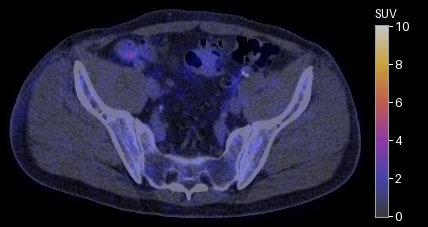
PET/CT with FDG, transverse slice; fused image.
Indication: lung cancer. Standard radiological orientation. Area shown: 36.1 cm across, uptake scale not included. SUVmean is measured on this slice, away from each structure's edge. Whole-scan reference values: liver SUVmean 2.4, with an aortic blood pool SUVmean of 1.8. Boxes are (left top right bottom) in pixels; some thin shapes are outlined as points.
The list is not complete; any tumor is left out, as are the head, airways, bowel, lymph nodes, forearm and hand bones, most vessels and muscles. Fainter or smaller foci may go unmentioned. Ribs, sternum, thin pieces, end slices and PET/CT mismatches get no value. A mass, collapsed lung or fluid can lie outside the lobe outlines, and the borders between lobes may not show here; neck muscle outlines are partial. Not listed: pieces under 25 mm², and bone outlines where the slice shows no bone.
Pelvic level.
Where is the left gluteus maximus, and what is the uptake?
At (242 158 335 200); mean SUV 0.4.
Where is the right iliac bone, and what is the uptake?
Outline 77,61 84,66 99,97 114,109 125,110 133,118 134,135 141,153 138,182 129,174 105,124 78,98 74,77; mean SUV 1.2.
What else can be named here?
Right gluteus medius: (29 72 114 158); mean SUV 0.5
Left iliac artery: (242 67 251 77)
Left iliopsoas muscle: (237 56 307 120); mean SUV 0.7
Left iliac bone: outline 308,67 311,67 311,81 307,105 274,135 264,163 250,182 244,188 237,188 237,172 249,135 248,127 252,122 278,115 291,100 300,76; mean SUV 1.2
Right iliac artery: (134 59 144 69)
Right paraspinal muscles: (154 189 182 203); mean SUV 0.5
Right iliac vein: (145 78 159 98)
Sacrum: (135 122 248 200); mean SUV 1.1
Right gluteus minimus: outline 63,62 70,70 74,94 101,128 95,128 78,117 63,103 55,85 55,69; mean SUV 0.8
Left paraspinal muscles: (195 192 221 203)
Left iliac vein: (229 96 241 112)
Right gluteus maximus: (32 144 138 195); mean SUV 0.5
Left gluteus minimus: outline 319,72 325,73 331,81 321,108 310,120 285,131 289,122 308,105 312,76; mean SUV 0.7
Right iliopsoas muscle: (75 50 144 109); mean SUV 0.6
Left gluteus medius: (268 82 345 168); mean SUV 0.5